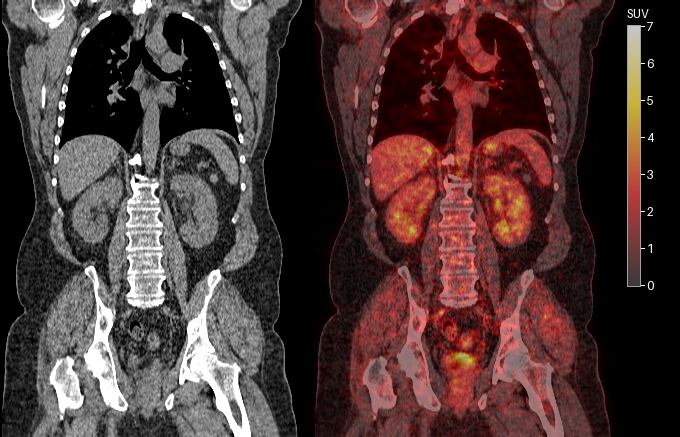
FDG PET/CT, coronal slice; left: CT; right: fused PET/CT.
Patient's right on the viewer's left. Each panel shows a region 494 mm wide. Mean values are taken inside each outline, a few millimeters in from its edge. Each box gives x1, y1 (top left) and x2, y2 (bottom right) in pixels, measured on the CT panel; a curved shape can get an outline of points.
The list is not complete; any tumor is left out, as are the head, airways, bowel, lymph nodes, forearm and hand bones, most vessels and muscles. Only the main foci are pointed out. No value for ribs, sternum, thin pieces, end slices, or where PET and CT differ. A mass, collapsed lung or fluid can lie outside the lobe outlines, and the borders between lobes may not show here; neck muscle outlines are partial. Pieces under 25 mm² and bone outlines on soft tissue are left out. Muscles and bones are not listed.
The plane lies in the middle of the trunk.
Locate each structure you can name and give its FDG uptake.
On this slice:
Left adrenal gland: x1=169 y1=158 x2=181 y2=168
Right adrenal gland: x1=112 y1=158 x2=121 y2=166
Left kidney: x1=171 y1=174 x2=217 y2=247; SUVmean 3.0
Right kidney: x1=72 y1=176 x2=122 y2=243; SUVmean 2.9
Liver: x1=57 y1=135 x2=120 y2=200; SUVmean 2.6
Left lower lobe: x1=159 y1=98 x2=237 y2=145; SUVmean 0.7
Right lower lobe: x1=59 y1=88 x2=142 y2=151; SUVmean 0.7
Left upper lobe: x1=163 y1=15 x2=229 y2=104; SUVmean 0.7
Right upper lobe: x1=66 y1=17 x2=130 y2=100; SUVmean 0.7
Spleen: outline 195,129 211,129 215,136 229,148 237,167 236,183 229,183 226,179 226,174 221,170 210,149 201,143 181,140 185,133; SUVmean 2.1
Stomach: x1=169 y1=139 x2=190 y2=157; SUVmean 3.4
Aorta: x1=143 y1=103 x2=158 y2=173 and x1=147 y1=34 x2=166 y2=52; SUVmean 2.1
Portal and splenic vein: x1=204 y1=163 x2=208 y2=166
Pulmonary artery: x1=160 y1=53 x2=177 y2=72; SUVmean 2.4
Increased uptake in or close to the left kidney lies at x1=182 y1=199 x2=186 y2=207, x1=188 y1=227 x2=194 y2=233 and x1=202 y1=197 x2=207 y2=207; brightest of these: peak SUV 5.3 in this picture. On PET there is increased uptake at x1=82 y1=212 x2=86 y2=218, x1=96 y1=227 x2=101 y2=233 and x1=107 y1=206 x2=109 y2=209, in or next to the right kidney (highest among them: peak SUV 5.2 in this picture).
Further areas of uptake in the abdomen or pelvis: x1=140 y1=353 x2=161 y2=363; peak above SUV 7, the top of the scale.